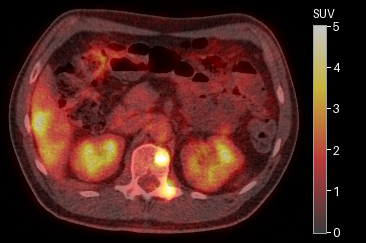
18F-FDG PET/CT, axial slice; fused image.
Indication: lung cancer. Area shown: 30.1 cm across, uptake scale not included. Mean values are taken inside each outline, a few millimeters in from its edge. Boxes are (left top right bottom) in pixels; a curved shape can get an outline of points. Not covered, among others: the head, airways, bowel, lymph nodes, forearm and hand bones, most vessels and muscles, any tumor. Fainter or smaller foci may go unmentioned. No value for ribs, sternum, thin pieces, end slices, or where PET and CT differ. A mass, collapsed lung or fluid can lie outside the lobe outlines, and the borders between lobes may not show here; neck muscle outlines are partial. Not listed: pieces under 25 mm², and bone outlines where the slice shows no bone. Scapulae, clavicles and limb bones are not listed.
Abdomen.
The left adrenal gland is at (182 128 193 133). The left kidney is at (180 135 244 190), SUVmean about 2.6, above the liver. Right kidney (71 134 124 181): SUVmean about 2.9, above the liver. Liver, (31 66 70 176), SUVmean about 1.9. The pancreas is at (125 82 153 113), SUVmean about 1.3, below the liver. The aorta is at (148 117 172 141), SUVmean about 1.9, similar to the liver. The inferior vena cava is at (123 115 144 131), SUVmean about 1.4, below the liver. Left deep back muscles (153 197 225 221): SUVmean about 0.7. Right deep back muscles, (63 194 142 218), SUVmean about 0.7. Vertebra, (115 144 182 199), SUVmean about 2.0 outside the focus. Right ribs at (31 62 39 81) and (25 114 28 131) and (36 160 45 173) and (80 191 98 196). The left ribs are at (277 86 282 101) and (274 138 279 154) and (240 182 255 193) and (193 192 205 198).
On PET there is increased uptake at (222 149 228 159), in or next to the left kidney (peak SUV 4.5 in this picture). On PET there is increased uptake at (107 143 112 151), in or next to the right kidney (peak SUV 4.6 in this picture).
A focus of increased uptake lies in the spine, at (155 154 166 162); peak over SUV 5, where the scale ends.
Further areas of uptake in the abdomen or pelvis: (35 114 43 130); peak SUV 4.5 in this picture.